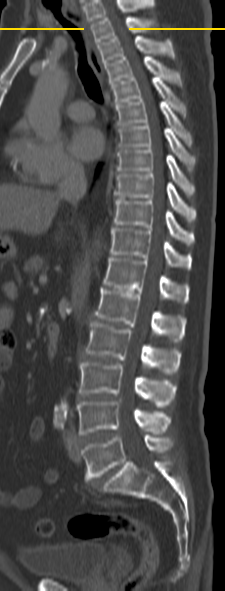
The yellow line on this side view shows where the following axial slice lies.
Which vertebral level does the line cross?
The line runs through the body of T2.
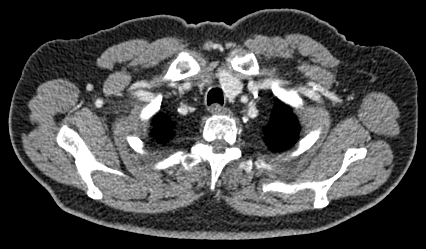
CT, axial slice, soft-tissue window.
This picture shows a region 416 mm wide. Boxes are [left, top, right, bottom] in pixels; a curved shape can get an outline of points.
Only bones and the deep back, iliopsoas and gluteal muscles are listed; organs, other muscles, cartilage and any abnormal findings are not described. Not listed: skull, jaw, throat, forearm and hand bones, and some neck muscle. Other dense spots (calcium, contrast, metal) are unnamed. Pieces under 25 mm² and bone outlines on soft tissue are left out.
Structures:
- T2 vertebra: [204, 116, 235, 143] and outline 195,149 211,149 216,155 227,149 238,149 240,155 224,163 212,188 210,161
- Part of T3: [182, 153, 198, 166] and [241, 161, 251, 168] and [196, 144, 208, 149]
- Left 1st rib: [273, 87, 301, 106]
- Left 2nd rib: [293, 132, 318, 155]
- Left 3rd rib: [257, 162, 269, 167]
- Right 1st rib: [142, 98, 160, 118]
- Right 2nd rib: [128, 138, 141, 152]
- Right 3rd rib: [158, 151, 184, 168]
- Left clavicle: [231, 54, 258, 73]
- Right clavicle: [165, 53, 199, 80]
- Left scapula: outline 351,148 363,148 365,155 352,161 329,186 325,193 327,203 321,207 314,206 314,195 309,189 293,193 266,189 276,183 292,187 327,180 340,170 345,154
- Right scapula: outline 64,126 79,136 97,162 117,172 97,171 93,174 93,183 102,195 100,198 89,195 75,158 58,143 57,137
- Left deep back muscles: [221, 163, 252, 192]
- Right deep back muscles: [175, 161, 209, 191]